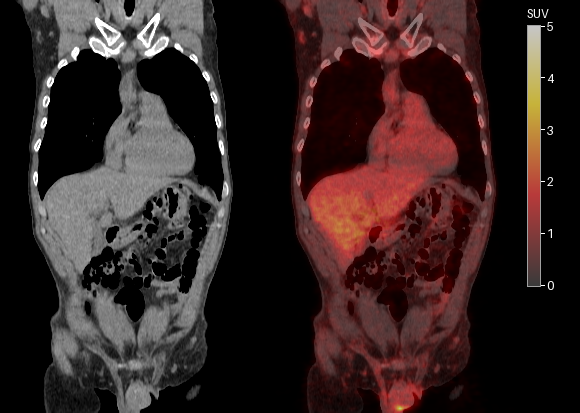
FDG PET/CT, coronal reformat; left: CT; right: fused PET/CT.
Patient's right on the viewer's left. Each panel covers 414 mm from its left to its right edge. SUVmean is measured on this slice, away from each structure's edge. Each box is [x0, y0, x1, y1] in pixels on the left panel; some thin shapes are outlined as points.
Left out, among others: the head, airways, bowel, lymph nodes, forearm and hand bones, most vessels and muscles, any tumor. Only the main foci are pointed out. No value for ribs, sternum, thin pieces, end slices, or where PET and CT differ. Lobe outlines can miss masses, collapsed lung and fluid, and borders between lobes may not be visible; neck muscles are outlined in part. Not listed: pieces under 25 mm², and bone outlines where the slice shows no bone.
The plane lies in the front part of the trunk.
| Structure | Location | Uptake |
|---|---|---|
| gallbladder | [91, 223, 105, 256] | SUVmean 1.8 |
| liver | [45, 167, 172, 271] and [98, 213, 111, 226] | SUVmean 1.8 |
| left lower lobe | [197, 167, 221, 198] | - |
| right lower lobe | [37, 134, 94, 198] | SUVmean 0.3 |
| right middle lobe | [45, 102, 116, 161] | SUVmean 0.4 |
| left upper lobe | [137, 49, 220, 173] | SUVmean 0.3 |
| right upper lobe | [49, 51, 120, 115] | SUVmean 0.3 |
| stomach | [161, 185, 187, 217] and [111, 225, 141, 247] | SUVmean 0.9 |
| left thyroid lobe | [127, 9, 142, 24] | - |
| right thyroid lobe | [115, 7, 127, 24] | - |
| myocardium | [156, 128, 196, 173] | SUVmean 1.2 |
| right atrium | [103, 116, 128, 162] | SUVmean 1.1 |
| left ventricle | [165, 137, 191, 169] | SUVmean 1.2 |
| right ventricle | [124, 105, 171, 175] | SUVmean 1.4 |
| aorta | [119, 74, 134, 106] | - |
| portal and splenic vein | [102, 204, 109, 210] | - |
| pulmonary artery | [141, 93, 162, 108] | SUVmean 1.4 |
| right iliopsoas | [65, 337, 75, 354] | - |
| left clavicle | [137, 14, 158, 46] | SUVmean 0.7 |
| right clavicle | [95, 18, 119, 46] | SUVmean 1.0 |
| sternum | [111, 42, 122, 53] | - |
| right ribs | [89, 39, 102, 53] and [71, 47, 78, 61] and [58, 60, 66, 69] and [47, 77, 52, 87] and [43, 97, 48, 106] and [40, 118, 45, 129] and [34, 139, 39, 150] and [34, 172, 36, 185] | - |
| left ribs | [155, 37, 166, 52] and [175, 44, 181, 52] and [189, 54, 196, 62] and [202, 72, 209, 82] and [211, 93, 216, 103] and [215, 116, 220, 127] and [219, 141, 223, 154] and [222, 183, 227, 192] | - |